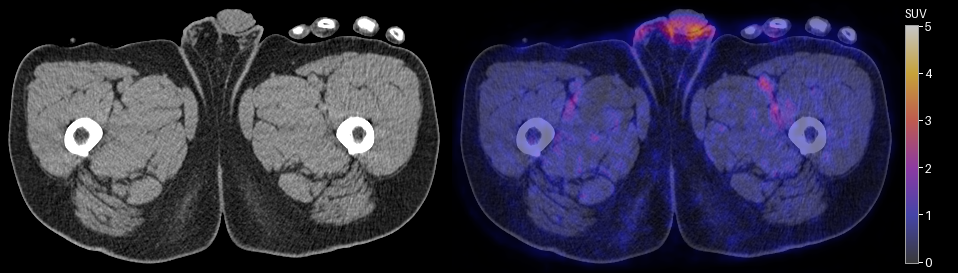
PET/CT with FDG, axial slice; CT on the left, PET fused with CT on the right.
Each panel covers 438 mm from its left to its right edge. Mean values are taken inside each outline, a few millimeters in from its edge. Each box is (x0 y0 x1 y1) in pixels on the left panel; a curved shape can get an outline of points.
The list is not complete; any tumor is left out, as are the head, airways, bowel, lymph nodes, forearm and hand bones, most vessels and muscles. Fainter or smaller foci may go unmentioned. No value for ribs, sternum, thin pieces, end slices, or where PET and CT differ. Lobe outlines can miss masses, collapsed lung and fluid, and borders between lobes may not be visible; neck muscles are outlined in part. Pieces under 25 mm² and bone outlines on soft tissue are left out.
Level of the upper thighs, below the pelvic bones.
| Structure | Location | Uptake |
|---|---|---|
| left gluteus maximus | (318 175 368 220) | SUVmean about 0.6 |
| right gluteus maximus | (76 183 134 229) | SUVmean about 0.6 |
| left femur | (336 117 374 154) | SUVmean about 0.7 |
| right femur | (64 118 102 156) | SUVmean about 0.8 |